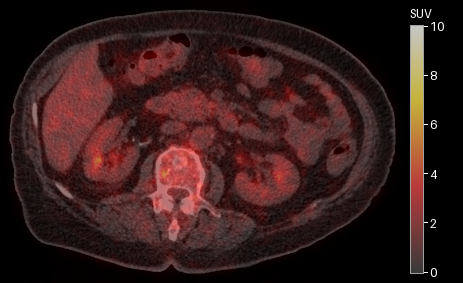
18F-FDG PET/CT, transverse slice; PET fused with CT.
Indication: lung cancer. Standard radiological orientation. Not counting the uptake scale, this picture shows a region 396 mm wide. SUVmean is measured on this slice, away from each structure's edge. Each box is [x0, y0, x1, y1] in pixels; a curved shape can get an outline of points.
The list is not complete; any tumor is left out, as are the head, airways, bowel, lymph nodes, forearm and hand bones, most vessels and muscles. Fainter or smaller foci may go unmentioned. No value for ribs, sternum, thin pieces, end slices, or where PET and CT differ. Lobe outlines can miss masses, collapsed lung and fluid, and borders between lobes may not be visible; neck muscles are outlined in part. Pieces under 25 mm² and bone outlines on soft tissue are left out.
The slice passes through the abdomen.
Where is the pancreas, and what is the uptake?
At [168, 88, 213, 120]; mean SUV 2.0, similar to the liver.
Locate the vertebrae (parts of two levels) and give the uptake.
At [146, 147, 219, 217] and [163, 201, 171, 209] and [182, 204, 188, 212] and [168, 219, 179, 238]; mean SUV 3.1.
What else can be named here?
Left kidney: [234, 153, 299, 204]; mean SUV 2.1, similar to the liver
IVC: [162, 121, 184, 134]; mean SUV 1.3, below the liver
Left psoas muscle: [209, 165, 222, 198]; mean SUV 0.9
Aorta: [189, 125, 215, 149]; mean SUV 1.8, similar to the liver
Left paraspinal muscles: [183, 213, 247, 249]; mean SUV 0.8
Right paraspinal muscles: [100, 204, 167, 241]; mean SUV 1.0
Right ribs: [32, 111, 36, 123] and [55, 182, 71, 197]
Liver: [42, 42, 113, 170]; mean SUV 2.0
Right psoas muscle: [139, 156, 151, 191]; mean SUV 1.2
Right kidney: [83, 118, 139, 181]; mean SUV 2.4, above the liver
On PET there is increased uptake at [94, 156, 101, 166], in or next to the right kidney (SUV up to 5.2 here).